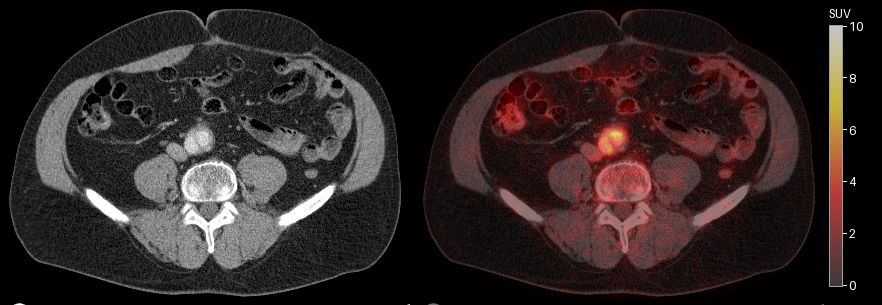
[18F]FDG PET/CT, transverse slice; left: CT; right: fused PET/CT.
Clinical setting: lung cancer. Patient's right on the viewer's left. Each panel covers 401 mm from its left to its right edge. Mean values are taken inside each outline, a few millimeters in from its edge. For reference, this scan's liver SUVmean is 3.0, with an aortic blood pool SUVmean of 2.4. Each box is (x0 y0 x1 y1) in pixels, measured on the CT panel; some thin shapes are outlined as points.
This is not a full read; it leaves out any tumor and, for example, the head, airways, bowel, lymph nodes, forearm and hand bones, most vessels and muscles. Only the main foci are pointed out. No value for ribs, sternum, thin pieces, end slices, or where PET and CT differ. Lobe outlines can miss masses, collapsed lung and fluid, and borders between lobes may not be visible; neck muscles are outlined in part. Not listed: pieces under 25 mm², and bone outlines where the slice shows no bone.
Level of the iliac crests.
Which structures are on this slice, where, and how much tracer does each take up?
On this slice:
Aorta: (192 130 211 147); no mean, as the focus overlaps it
Inferior vena cava: (167 142 186 159); SUVmean 2.1, below the liver
Left deep back muscles: (219 214 277 264); SUVmean 1.1
Right deep back muscles: (138 217 203 264); SUVmean 1.0
Left psoas: (239 156 283 199); SUVmean 1.1
Right psoas: (138 156 175 198); SUVmean 1.0
Left ilium: outline 332,184 335,184 334,190 325,203 294,223 279,226 278,219 282,214 289,213; SUVmean 1.3
Right ilium: outline 84,188 95,191 108,204 123,213 129,221 118,221 102,212 87,198
Vertebrae (parts of two levels): (181 162 237 201) and (224 202 237 213) and (181 204 189 213) and outline 224,210 228,210 234,219 212,230 214,247 209,252 205,230 195,223 184,223 185,216 192,211 209,222; SUVmean 2.4
Focal uptake at the edge of the aorta, at (186 129 208 153): peak SUV 7.1 in this picture.